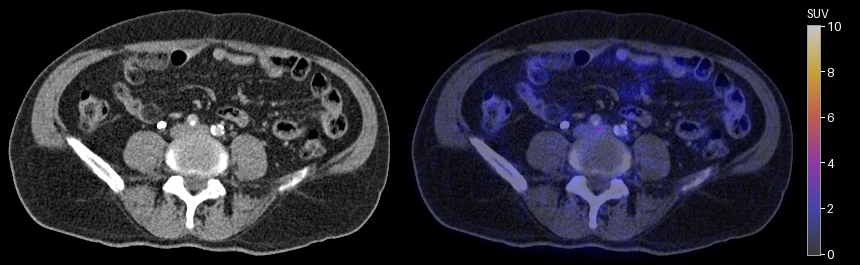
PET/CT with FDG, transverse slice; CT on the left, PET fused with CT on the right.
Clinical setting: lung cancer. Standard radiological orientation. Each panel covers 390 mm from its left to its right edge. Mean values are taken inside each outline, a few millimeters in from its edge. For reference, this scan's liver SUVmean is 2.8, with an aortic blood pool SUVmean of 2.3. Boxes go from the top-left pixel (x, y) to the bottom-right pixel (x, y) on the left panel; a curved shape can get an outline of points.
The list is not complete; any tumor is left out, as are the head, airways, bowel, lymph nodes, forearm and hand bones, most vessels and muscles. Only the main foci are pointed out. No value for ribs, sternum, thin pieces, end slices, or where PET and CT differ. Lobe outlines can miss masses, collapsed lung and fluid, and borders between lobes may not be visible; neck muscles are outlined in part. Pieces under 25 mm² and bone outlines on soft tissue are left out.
Level of the iliac crests.
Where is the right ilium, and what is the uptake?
Outline (66, 137) (74, 137) (103, 160) (122, 180) (122, 190) (116, 193) (76, 153); SUVmean 1.1.
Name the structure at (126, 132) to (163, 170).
Right psoas, SUVmean 0.8.
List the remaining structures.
Left psoas: (230, 135) to (265, 178); SUVmean 0.8
Right deep back muscles: (126, 189) to (183, 235); SUVmean 0.7
Right common iliac vein: (170, 123) to (186, 138)
Left deep back muscles: (200, 199) to (265, 238); SUVmean 0.6
Left common iliac artery: (210, 125) to (225, 136)
Left common iliac vein: (189, 125) to (208, 134)
Left ilium: (278, 166) to (309, 191)
Right common iliac artery: (186, 114) to (197, 125)
Vertebrae (parts of two levels): (167, 154) to (174, 167) and (220, 155) to (225, 168) and (163, 177) to (182, 190) and (209, 180) to (225, 194) and outline (176, 182) (182, 183) (186, 193) (192, 197) (197, 197) (207, 186) (212, 186) (219, 194) (195, 205) (192, 227) (186, 225) (187, 203) (170, 191)